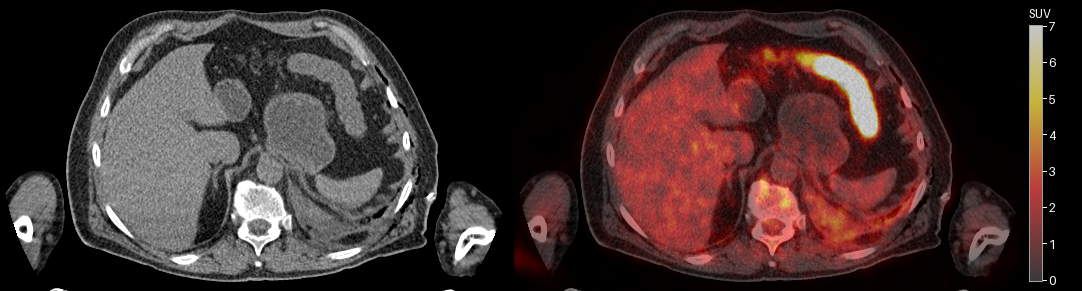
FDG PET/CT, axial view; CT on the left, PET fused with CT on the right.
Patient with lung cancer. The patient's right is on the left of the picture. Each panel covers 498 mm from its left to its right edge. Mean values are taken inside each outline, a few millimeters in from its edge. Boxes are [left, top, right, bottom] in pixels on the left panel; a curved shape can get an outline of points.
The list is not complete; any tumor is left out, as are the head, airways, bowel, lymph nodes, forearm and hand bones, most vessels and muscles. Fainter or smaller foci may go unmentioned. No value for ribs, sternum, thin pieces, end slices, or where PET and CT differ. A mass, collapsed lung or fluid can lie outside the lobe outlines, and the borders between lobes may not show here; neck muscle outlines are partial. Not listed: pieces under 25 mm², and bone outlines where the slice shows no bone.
Abdominal level.
[{"structure": "right adrenal gland", "location": "[212, 166, 220, 188]"}, {"structure": "liver", "location": "[101, 43, 239, 250]", "uptake": "SUVmean 2.0"}, {"structure": "spleen", "location": "[315, 168, 382, 205]", "uptake": "SUVmean 1.8"}, {"structure": "stomach", "location": "[263, 91, 334, 173] and [214, 77, 251, 119]", "uptake": "SUVmean 1.1; in or next to it: peak SUV 4.2 in this picture"}, {"structure": "aorta", "location": "[257, 157, 283, 182]", "uptake": "SUVmean 1.5"}, {"structure": "inferior vena cava", "location": "[209, 152, 223, 162]"}, {"structure": "left deep back muscles", "location": "[263, 242, 317, 268]", "uptake": "SUVmean 1.1"}, {"structure": "right deep back muscles", "location": "[203, 242, 251, 270]", "uptake": "SUVmean 1.1"}, {"structure": "left humerus", "location": "[455, 226, 494, 261]", "uptake": "SUVmean 0.6"}, {"structure": "right humerus", "location": "[14, 215, 32, 241]", "uptake": "SUVmean 1.0"}, {"structure": "vertebrae (parts of two levels)", "location": "[235, 180, 285, 233] and [238, 223, 248, 232] and [238, 233, 277, 253]", "uptake": "SUVmean 3.2"}, {"structure": "right ribs", "location": "[120, 60, 130, 73] and [101, 99, 108, 116] and [94, 145, 99, 165] and [107, 208, 133, 238] and [172, 256, 199, 264]"}, {"structure": "left ribs", "location": "[388, 88, 396, 107] and [403, 132, 408, 150] and [395, 182, 410, 211] and [283, 215, 290, 228] and [328, 248, 359, 258]"}]
There is increased uptake outside the named organs at [283, 53, 363, 137] (peak above SUV 7, the top of the scale).